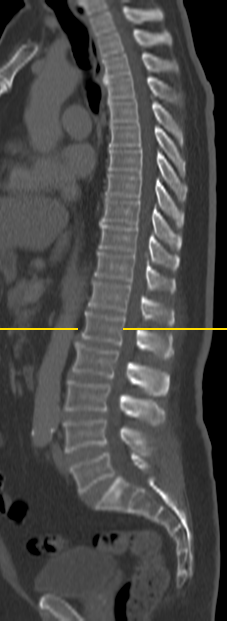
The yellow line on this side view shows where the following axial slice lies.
The slice is at L1.
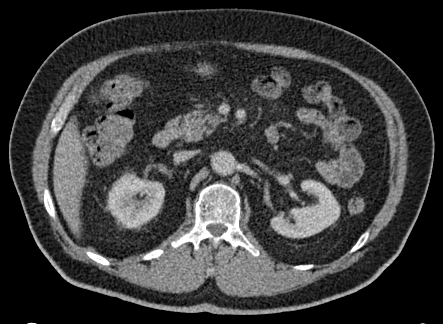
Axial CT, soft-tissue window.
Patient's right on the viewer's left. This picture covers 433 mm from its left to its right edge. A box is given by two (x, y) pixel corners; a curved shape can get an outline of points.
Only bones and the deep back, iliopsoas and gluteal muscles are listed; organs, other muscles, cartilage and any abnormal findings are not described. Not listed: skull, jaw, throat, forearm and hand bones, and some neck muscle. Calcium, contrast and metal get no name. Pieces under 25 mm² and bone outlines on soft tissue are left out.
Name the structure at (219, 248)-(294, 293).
Left deep back muscles.
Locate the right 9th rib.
At (52, 120)-(58, 129).
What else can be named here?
L1 vertebra: outline (213, 183) (222, 183) (237, 193) (240, 208) (237, 226) (258, 251) (257, 255) (242, 244) (233, 246) (228, 239) (215, 239) (229, 230) (220, 221) (206, 223) (205, 229) (212, 236) (201, 239) (197, 247) (192, 241) (172, 246) (172, 242) (195, 227) (199, 194)
Left 12th rib: (296, 265)-(312, 269)
Left 11th rib: (352, 231)-(368, 250)
Right 12th rib: (142, 250)-(162, 258)
Right 10th rib: (44, 190)-(54, 215)
Right 11th rib: (87, 251)-(108, 264)
Right deep back muscles: (124, 247)-(208, 289)